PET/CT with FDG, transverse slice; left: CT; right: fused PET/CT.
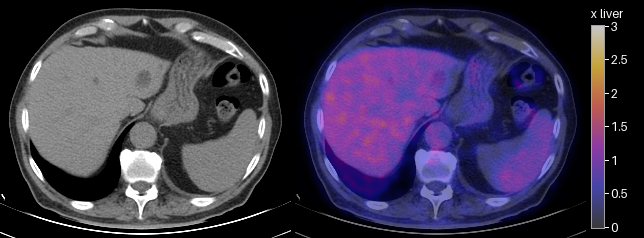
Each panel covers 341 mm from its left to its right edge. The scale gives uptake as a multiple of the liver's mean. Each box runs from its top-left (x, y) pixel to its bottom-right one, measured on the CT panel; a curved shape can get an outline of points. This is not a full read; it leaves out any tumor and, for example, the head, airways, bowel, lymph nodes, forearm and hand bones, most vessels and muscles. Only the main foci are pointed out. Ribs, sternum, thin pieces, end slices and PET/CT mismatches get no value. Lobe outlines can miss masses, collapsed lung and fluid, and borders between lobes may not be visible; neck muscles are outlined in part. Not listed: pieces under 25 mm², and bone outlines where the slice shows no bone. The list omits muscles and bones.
Level of the lung bases and upper abdomen.
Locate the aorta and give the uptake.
At (130, 121) to (156, 147); about 0.8 x liver.
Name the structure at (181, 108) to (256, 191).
Spleen, about 0.8 x liver.
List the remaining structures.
Lower lobe of the right lung: outline (130, 125) (119, 147) (118, 179) (109, 193) (93, 200) (76, 200) (57, 191) (44, 177) (31, 154) (32, 146) (40, 158) (65, 174) (79, 179) (93, 179) (106, 169) (113, 147); about 0.5 x liver
Stomach with its contents: (152, 53) to (200, 123); about 0.6 x liver
IVC: (121, 108) to (129, 118)
Liver: (28, 46) to (169, 173); mean uptake on this slice 1.1 times the whole liver's mean